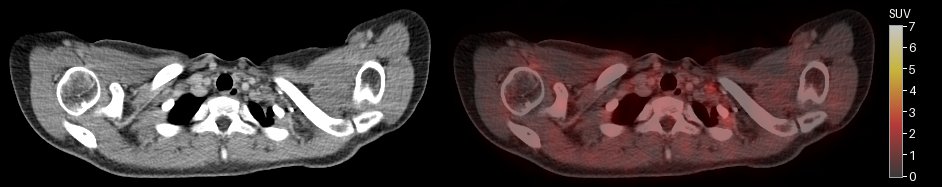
PET/CT with FDG, axial view; left: CT; right: fused PET/CT.
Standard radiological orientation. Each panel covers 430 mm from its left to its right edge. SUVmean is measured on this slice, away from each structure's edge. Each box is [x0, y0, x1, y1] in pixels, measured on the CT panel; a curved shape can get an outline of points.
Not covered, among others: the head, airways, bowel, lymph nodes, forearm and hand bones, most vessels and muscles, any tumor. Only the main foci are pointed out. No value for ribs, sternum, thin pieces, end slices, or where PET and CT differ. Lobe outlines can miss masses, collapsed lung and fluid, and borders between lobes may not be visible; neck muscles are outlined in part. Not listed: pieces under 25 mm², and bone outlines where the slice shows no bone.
The slice passes through the thoracic inlet.
Anatomy and uptake:
- Upper lobe of the left lung: [250, 103, 272, 125]
- Upper lobe of the right lung: [170, 95, 203, 123]
- Left paraspinal muscles: [227, 134, 255, 157]; mean SUV 1.0
- Right paraspinal muscles: [188, 132, 217, 157]; mean SUV 0.7
- Left clavicle: outline 276,77 289,82 328,117 349,123 352,130 338,135 318,126 278,84; mean SUV 0.8
- Right clavicle: [151, 64, 182, 90]; mean SUV 0.8
- Left humerus: [352, 60, 384, 106]; mean SUV 0.7
- Right humerus: [57, 67, 99, 115]; mean SUV 0.6
- Left scapula: [351, 103, 382, 132]; mean SUV 0.5
- Right scapula: [92, 84, 122, 121] and [64, 120, 95, 147]; mean SUV 0.9
- Vertebrae (parts of two levels): [208, 97, 238, 111] and [191, 113, 218, 133] and [228, 113, 255, 134]
- Right ribs: [162, 100, 173, 111] and [195, 105, 206, 117] and [158, 124, 178, 136]
- Left ribs: [273, 106, 283, 116] and [241, 107, 258, 124] and [264, 127, 287, 139]